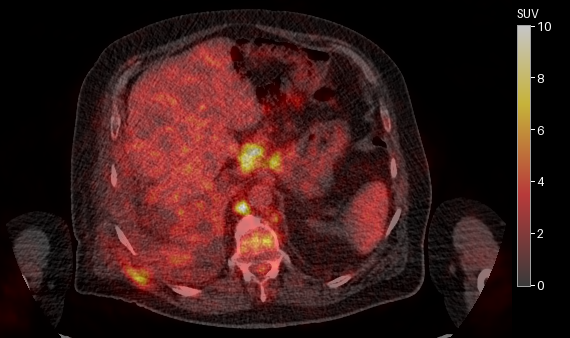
PET/CT with FDG, transverse slice; fused image.
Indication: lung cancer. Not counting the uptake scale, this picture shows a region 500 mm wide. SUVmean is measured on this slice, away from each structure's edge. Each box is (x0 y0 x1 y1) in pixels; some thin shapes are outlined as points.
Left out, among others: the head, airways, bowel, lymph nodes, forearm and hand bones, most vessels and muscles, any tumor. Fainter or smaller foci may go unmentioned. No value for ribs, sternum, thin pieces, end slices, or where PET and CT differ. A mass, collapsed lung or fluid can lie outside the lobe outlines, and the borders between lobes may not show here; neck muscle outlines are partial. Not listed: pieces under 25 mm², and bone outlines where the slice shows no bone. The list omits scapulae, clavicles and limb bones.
Abdomen.
[{"structure": "liver", "location": "(127 37 263 216)", "uptake": "SUVmean 2.9"}, {"structure": "spleen", "location": "(306 182 387 253)", "uptake": "SUVmean 2.7"}, {"structure": "stomach", "location": "(271 120 348 199) and (315 88 330 103)", "uptake": "SUVmean 2.0; within 1 cm of its outline or inside it: peak SUV 8.0 in this picture"}, {"structure": "aorta", "location": "(248 185 271 210)", "uptake": "SUVmean 2.9"}, {"structure": "inferior vena cava", "location": "(218 153 228 161)"}, {"structure": "left deep back muscles", "location": "(271 276 320 304)", "uptake": "SUVmean 0.8"}, {"structure": "right deep back muscles", "location": "(200 281 254 309)", "uptake": "SUVmean 1.1"}, {"structure": "vertebrae (parts of two levels)", "location": "(232 215 283 280) and (255 278 268 301)", "uptake": "SUVmean 2.8 outside the focus"}, {"structure": "right ribs", "location": "(111 116 119 138) and (112 165 116 186) and (117 227 136 255) and (174 287 200 295)"}, {"structure": "left ribs", "location": "(381 108 390 130) and (391 159 396 176) and (386 210 399 235) and (328 276 350 287)"}]
A focus of increased uptake lies in the spine, at (238 230 280 253); peak SUV 7.1 in this picture.
There is increased uptake outside the named organs at (126 265 149 286) and (170 255 188 263) (brightest of these: peak SUV 7.5 in this picture). Uptake is also increased at (230 141 265 174) and (233 198 252 216) (brightest of these: peak above SUV 10, the top of the scale).